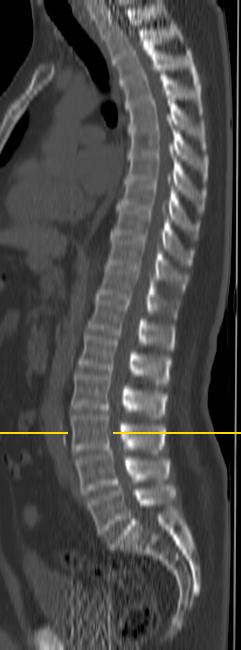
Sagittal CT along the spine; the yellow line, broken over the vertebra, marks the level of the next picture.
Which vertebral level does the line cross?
Level: L3.
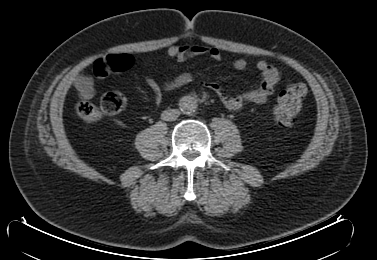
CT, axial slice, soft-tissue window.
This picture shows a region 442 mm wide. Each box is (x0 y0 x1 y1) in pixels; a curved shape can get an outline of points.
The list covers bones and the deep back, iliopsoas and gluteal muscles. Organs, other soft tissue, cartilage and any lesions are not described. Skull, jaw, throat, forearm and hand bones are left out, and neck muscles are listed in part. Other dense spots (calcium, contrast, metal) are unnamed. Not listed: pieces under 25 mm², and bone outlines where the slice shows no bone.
| Structure | Location |
|---|---|
| L3 vertebra | outline 192,120 206,127 209,134 208,150 226,168 214,162 195,166 191,182 194,198 187,199 185,194 188,170 184,164 151,167 172,154 172,137 176,127 181,122 |
| left deep back muscles | (196 170 246 214) |
| right deep back muscles | (132 171 185 213) |
| left psoas | (211 119 239 158) |
| right psoas | (138 123 167 158) |